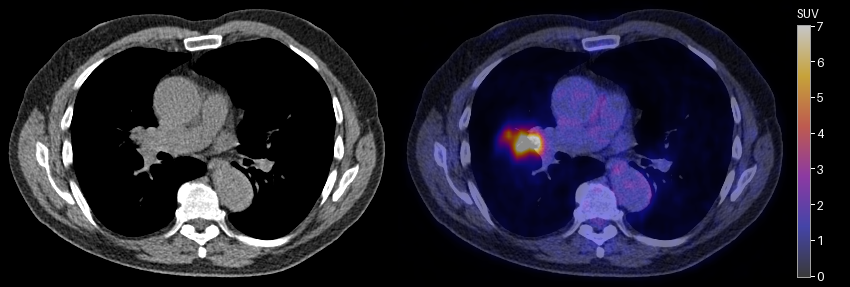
FDG PET/CT, axial view; CT on the left, PET fused with CT on the right.
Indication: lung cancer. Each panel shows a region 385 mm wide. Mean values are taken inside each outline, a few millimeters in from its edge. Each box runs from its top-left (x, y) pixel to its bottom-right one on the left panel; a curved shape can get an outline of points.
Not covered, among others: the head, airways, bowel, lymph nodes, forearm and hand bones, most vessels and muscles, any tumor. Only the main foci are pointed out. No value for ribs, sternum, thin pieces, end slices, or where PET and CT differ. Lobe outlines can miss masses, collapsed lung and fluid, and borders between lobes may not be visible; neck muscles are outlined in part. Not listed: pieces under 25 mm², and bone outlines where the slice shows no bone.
The slice passes through the chest.
Left lower lobe, (231, 154) to (330, 238) and (234, 163) to (247, 175), SUVmean about 0.5. The right lower lobe is at (75, 157) to (205, 235), SUVmean about 0.5. The right middle lobe is at (121, 108) to (141, 116) and (145, 103) to (154, 125). The left upper lobe is at (195, 39) to (335, 159), SUVmean about 0.3. Right upper lobe, (71, 49) to (190, 167), SUVmean about 0.3. Aorta (157, 77) to (201, 119) and (214, 165) to (253, 212): SUVmean about 1.5. The pulmonary artery is at (149, 92) to (227, 153) and (262, 160) to (271, 170), SUVmean about 1.4. Left deep back muscles, (208, 239) to (250, 261), SUVmean about 0.9. Right deep back muscles, (154, 237) to (194, 258), SUVmean about 0.8. Left scapula at outline (355, 167) (357, 167) (355, 176) (340, 196) (333, 200) (333, 195) (344, 173). The right scapula is at outline (37, 143) (47, 149) (49, 174) (53, 182) (61, 191) (71, 196) (73, 203) (69, 203) (60, 196) (51, 184) (46, 169) (37, 160). The sternum is at (184, 35) to (222, 50). Vertebrae (parts of three levels), (181, 183) to (217, 219) and (183, 225) to (193, 228) and (206, 225) to (216, 230) and (180, 228) to (218, 244) and (199, 246) to (205, 256), SUVmean about 1.4. The right ribs are at (75, 62) to (99, 88) and (62, 108) to (71, 128) and (63, 142) to (71, 165) and (71, 183) to (94, 223) and (167, 213) to (182, 234). Left ribs at (292, 47) to (317, 68) and (332, 98) to (342, 123) and (334, 138) to (342, 159) and (321, 171) to (335, 204) and outline (222, 213) (226, 226) (234, 234) (254, 240) (271, 241) (282, 238) (285, 240) (271, 245) (249, 243) (242, 238) (228, 234) (224, 230) (218, 221) (218, 217).
There is a focus of increased uptake in the right lung field, in or next to the right upper lobe (peak over SUV 7, where the scale ends), at (102, 127) to (146, 159).